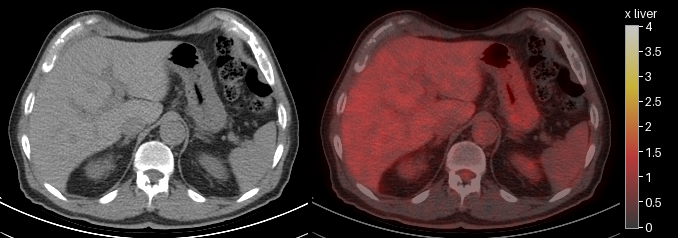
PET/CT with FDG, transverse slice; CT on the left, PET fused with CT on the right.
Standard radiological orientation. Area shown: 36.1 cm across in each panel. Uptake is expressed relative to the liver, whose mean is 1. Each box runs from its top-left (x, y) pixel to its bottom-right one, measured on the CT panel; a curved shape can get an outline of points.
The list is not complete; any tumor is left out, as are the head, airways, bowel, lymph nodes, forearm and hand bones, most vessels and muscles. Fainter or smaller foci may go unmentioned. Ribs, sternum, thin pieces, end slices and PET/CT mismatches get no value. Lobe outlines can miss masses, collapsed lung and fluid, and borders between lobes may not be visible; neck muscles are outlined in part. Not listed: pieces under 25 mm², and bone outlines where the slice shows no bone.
Abdominal level.
Structures:
Left adrenal gland: (195, 133) to (209, 141)
Right adrenal gland: (119, 137) to (133, 144)
Left kidney: (200, 154) to (224, 176)
Right kidney: (86, 156) to (112, 178)
Liver: (29, 38) to (179, 189); mean uptake on this slice 1.0 times the whole liver's mean
Spleen: (229, 121) to (276, 189); mean uptake 0.6 times the liver's
Stomach: (165, 42) to (227, 132); mean uptake 0.8 times the liver's
Aorta: (160, 119) to (186, 144); mean uptake 0.8 times the liver's
Inferior vena cava: (122, 119) to (145, 136); mean uptake 0.7 times the liver's
Portal and splenic vein: (113, 85) to (123, 102) and (228, 131) to (237, 142)
Left deep back muscles: (156, 190) to (213, 217); mean uptake 0.3 times the liver's
Right deep back muscles: (97, 188) to (145, 215); mean uptake 0.3 times the liver's
Vertebrae (parts of two levels): (135, 142) to (172, 192) and (138, 183) to (164, 200)
Right ribs: (42, 64) to (49, 71) and (25, 94) to (33, 113) and (22, 136) to (29, 158) and (45, 184) to (65, 199) and (100, 191) to (116, 202)
Left ribs: (263, 69) to (273, 84) and (279, 106) to (285, 127) and (273, 146) to (282, 166) and (238, 189) to (257, 201) and (188, 190) to (204, 201)